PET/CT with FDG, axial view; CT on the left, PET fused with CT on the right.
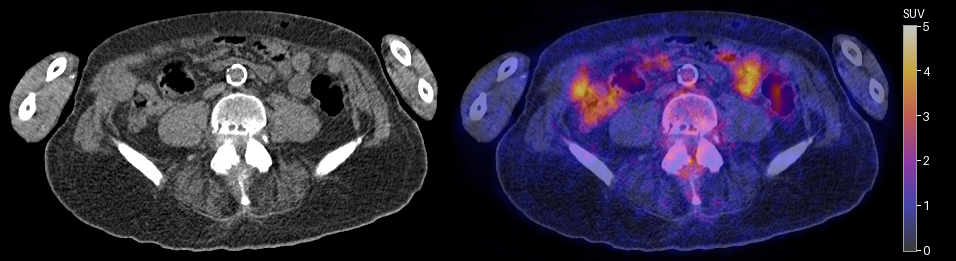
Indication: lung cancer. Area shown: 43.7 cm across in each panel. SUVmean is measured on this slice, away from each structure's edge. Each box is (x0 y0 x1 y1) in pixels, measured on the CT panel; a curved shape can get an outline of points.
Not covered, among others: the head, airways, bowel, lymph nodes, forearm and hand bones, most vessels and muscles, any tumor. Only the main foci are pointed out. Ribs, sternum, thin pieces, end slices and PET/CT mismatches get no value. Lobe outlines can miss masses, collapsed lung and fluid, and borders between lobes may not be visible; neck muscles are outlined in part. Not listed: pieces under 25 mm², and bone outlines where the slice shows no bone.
Lower abdomen, at the iliac crests.
| Structure | Location | Uptake |
|---|---|---|
| aorta | (227 64 246 84) | SUVmean 1.7 |
| inferior vena cava | (213 85 223 90) | - |
| left deep back muscles | (251 167 306 215) | SUVmean 0.8 |
| right deep back muscles | (175 168 237 218) | SUVmean 0.8 |
| left psoas | (271 96 317 140) | SUVmean 0.8 |
| right psoas | (159 104 207 146) | SUVmean 0.9 |
| left ilium | outline 359,136 360,143 341,163 321,177 315,175 316,167 328,153 | SUVmean 0.8 |
| right ilium | outline 113,138 152,162 164,181 156,184 130,163 121,154 | SUVmean 1.0 |
| vertebrae (parts of two levels) | (211 93 266 134) and (247 141 270 171) and (211 144 229 169) and (218 147 237 172) and (247 148 261 171) and (242 195 249 204) | SUVmean 1.9 |
There is increased uptake outside the named organs at (294 69 300 90) and (126 87 133 94) (brightest of these: peak SUV 4.3 in this picture).